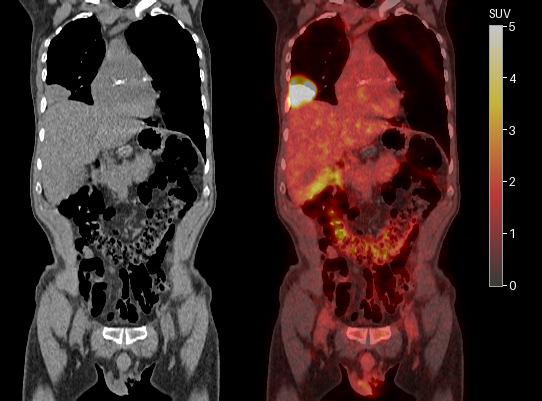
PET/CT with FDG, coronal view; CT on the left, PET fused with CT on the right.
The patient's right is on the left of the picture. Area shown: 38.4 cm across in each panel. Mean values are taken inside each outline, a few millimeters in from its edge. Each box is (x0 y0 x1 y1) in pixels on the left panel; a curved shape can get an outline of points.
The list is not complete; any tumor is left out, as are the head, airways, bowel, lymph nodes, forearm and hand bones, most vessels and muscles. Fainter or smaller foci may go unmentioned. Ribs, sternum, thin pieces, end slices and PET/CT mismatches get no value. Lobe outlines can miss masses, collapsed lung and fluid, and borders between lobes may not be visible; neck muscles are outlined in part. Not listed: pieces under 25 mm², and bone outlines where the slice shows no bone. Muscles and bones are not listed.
The plane lies in the front part of the trunk.
Anatomy and uptake:
- Gallbladder: (71 167 86 192); SUVmean 3.0, above the liver
- Liver: (42 99 146 205); SUVmean 1.9
- Right middle lobe: (46 64 96 104); SUVmean 0.4, well below the liver
- Left upper lobe: outline 151,26 171,28 185,41 188,61 199,84 198,93 188,80 183,67 173,52 156,36 152,35; SUVmean 0.5, well below the liver
- Right upper lobe: (46 17 103 66); SUVmean 0.4, well below the liver
- Pancreas: (101 154 152 190); SUVmean 1.6, below the liver
- Stomach: (136 127 166 153); SUVmean 0.4, well below the liver
- Myocardium: outline 134,79 150,82 158,94 157,108 151,117 126,115 117,104 117,96 120,90 122,102 130,111 146,114 151,110 153,96 150,90 144,85 135,83; SUVmean 1.5, below the liver
- Right atrium: (91 69 116 108); SUVmean 1.6, below the liver
- Left ventricle: (120 81 152 113); SUVmean 1.7, similar to the liver
- Right ventricle: (106 97 122 113); SUVmean 1.6, below the liver
- Aorta: (107 39 125 70); SUVmean 1.5, below the liver
- Left external iliac or femoral artery: (166 311 174 338)
- Right external iliac or femoral artery: (69 307 81 344)
- Left femoral vein: (160 317 169 338)
- Right femoral vein: (77 317 86 340)
- Pulmonary artery: (126 52 141 74); SUVmean 1.5, below the liver
There is a focus of increased uptake in the chest, right of the midline, next to the right middle lobe and the liver (peak above SUV 5, the top of the scale), at (43 75 72 106).